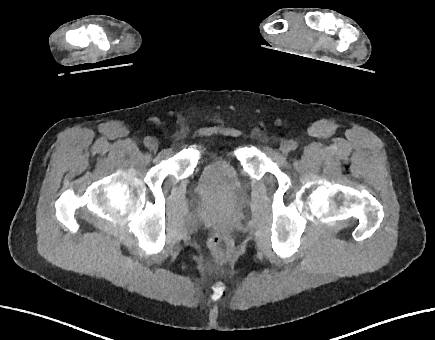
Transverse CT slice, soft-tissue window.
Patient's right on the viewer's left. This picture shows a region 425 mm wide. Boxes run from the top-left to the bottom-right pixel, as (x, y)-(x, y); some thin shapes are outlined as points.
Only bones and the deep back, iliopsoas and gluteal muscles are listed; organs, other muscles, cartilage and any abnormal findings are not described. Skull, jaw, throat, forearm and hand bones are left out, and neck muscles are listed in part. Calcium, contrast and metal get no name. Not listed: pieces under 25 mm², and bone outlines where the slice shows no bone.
The slice passes through the pelvis.
[{"structure": "left acetabulum, superior pubic ramus and ischium", "location": "outline (235, 144) (253, 145) (289, 179) (281, 196) (283, 204) (297, 207) (306, 219) (300, 247) (289, 258) (279, 256) (271, 245) (273, 202) (281, 189) (281, 182) (269, 170) (260, 178) (250, 178) (235, 161) (224, 155) (225, 148)"}, {"structure": "right acetabulum, superior pubic ramus and ischium", "location": "outline (196, 144) (209, 144) (215, 148) (215, 155) (205, 159) (187, 178) (175, 179) (168, 175) (161, 180) (163, 247) (158, 253) (142, 252) (129, 222) (147, 203) (155, 204) (155, 194) (145, 181) (147, 174) (182, 148)"}, {"structure": "coccyx or lowest sacrum", "location": "(215, 280)-(223, 295)"}, {"structure": "left femur", "location": "(298, 180)-(384, 239)"}, {"structure": "right femur", "location": "(53, 171)-(144, 233)"}, {"structure": "left gluteus maximus", "location": "outline (384, 232) (393, 235) (393, 245) (388, 256) (374, 267) (338, 274) (262, 304) (245, 308) (235, 305) (238, 286) (252, 275) (293, 265) (307, 255) (341, 243) (370, 242)"}, {"structure": "right gluteus maximus", "location": "outline (44, 223) (69, 237) (100, 238) (111, 243) (132, 262) (183, 278) (193, 286) (194, 301) (186, 305) (164, 301) (106, 277) (53, 262) (41, 248) (41, 226)"}, {"structure": "right gluteus medius", "location": "(44, 161)-(62, 200)"}, {"structure": "left iliopsoas", "location": "(300, 143)-(340, 176)"}, {"structure": "right iliopsoas", "location": "(109, 138)-(140, 162)"}]